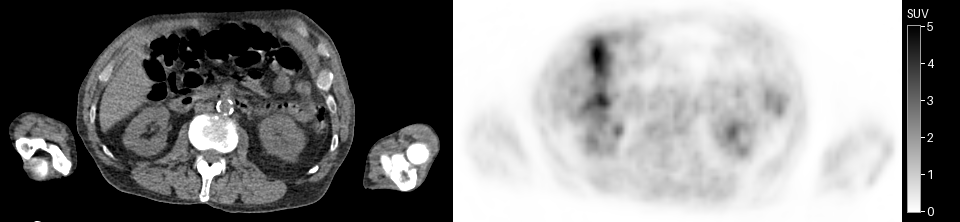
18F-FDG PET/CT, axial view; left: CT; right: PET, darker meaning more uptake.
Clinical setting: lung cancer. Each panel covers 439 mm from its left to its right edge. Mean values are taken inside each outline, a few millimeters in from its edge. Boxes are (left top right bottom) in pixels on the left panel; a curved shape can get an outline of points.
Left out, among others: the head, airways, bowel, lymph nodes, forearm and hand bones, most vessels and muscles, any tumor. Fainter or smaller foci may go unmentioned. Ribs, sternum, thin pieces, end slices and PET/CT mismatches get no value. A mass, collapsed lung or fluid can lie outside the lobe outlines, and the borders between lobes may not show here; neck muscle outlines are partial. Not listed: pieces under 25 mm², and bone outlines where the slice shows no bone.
Abdominal level.
Structures:
- Left kidney: (259 115 304 160); SUVmean about 1.8
- Right kidney: (123 107 169 155); SUVmean about 1.9
- Liver: (99 48 149 131); SUVmean about 1.6
- Aorta: (216 99 232 114)
- Inferior vena cava: (194 102 212 112)
- Left deep back muscles: (213 172 281 201); SUVmean about 1.0
- Right deep back muscles: (137 165 199 197); SUVmean about 0.8
- Left psoas: (239 135 246 158)
- Right psoas: (173 127 187 154)
- Left humerus: (382 157 387 166)
- Right humerus: (16 138 70 173); SUVmean about 0.4
- Vertebrae (parts of two levels): (188 116 236 151) and (222 159 224 171) and (197 161 221 200); SUVmean about 0.9
- Right ribs: (90 105 95 120) and (103 145 112 155)
- Left ribs: (327 96 335 111) and (331 135 336 149) and (310 165 318 172)
On PET there is increased uptake at (146 96 152 104), in or next to the right kidney (peak SUV 4.4 in this picture).
Further areas of uptake in the abdomen or pelvis: (139 45 149 70); peak over SUV 5, where the scale ends.